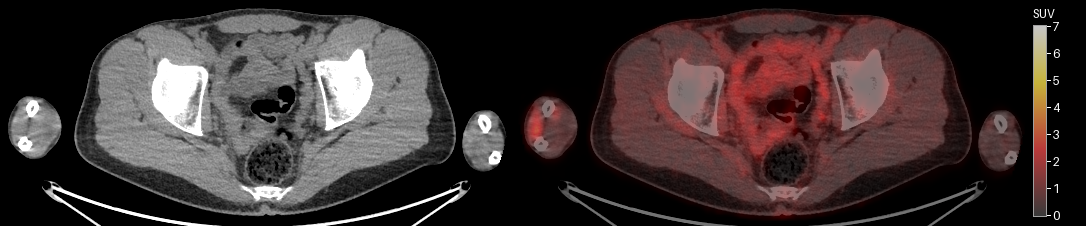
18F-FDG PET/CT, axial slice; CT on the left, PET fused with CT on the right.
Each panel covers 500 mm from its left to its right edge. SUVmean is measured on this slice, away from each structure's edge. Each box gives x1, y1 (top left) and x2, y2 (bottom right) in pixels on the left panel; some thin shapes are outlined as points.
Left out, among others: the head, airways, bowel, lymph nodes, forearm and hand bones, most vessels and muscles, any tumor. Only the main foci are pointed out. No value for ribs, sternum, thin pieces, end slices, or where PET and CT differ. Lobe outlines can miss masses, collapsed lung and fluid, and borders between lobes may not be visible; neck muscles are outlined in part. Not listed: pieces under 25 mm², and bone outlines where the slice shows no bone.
Pelvis.
Left external iliac or femoral artery at x1=314 y1=34 x2=323 y2=43. The right external iliac or femoral artery is at x1=194 y1=39 x2=203 y2=47. Left external iliac or femoral vein: x1=305 y1=41 x2=316 y2=59. Right external iliac or femoral vein: x1=202 y1=44 x2=214 y2=61. Left gluteus maximus, outline 424,109 427,111 425,132 419,145 357,167 315,194 298,194 305,173 339,141, SUVmean 0.6. Right gluteus maximus outline 102,116 125,129 152,132 207,155 233,181 241,197 228,199 169,171 110,153 99,138: SUVmean 0.7. Left gluteus medius, x1=377 y1=43 x2=426 y2=122, SUVmean 0.7. The right gluteus medius is at x1=99 y1=56 x2=140 y2=129, SUVmean 0.8. Left gluteus minimus x1=364 y1=50 x2=390 y2=116: SUVmean 0.9. Right gluteus minimus, outline 138,67 150,100 164,122 148,116 134,95 132,79, SUVmean 1.1. Left iliopsoas x1=319 y1=24 x2=369 y2=58: SUVmean 0.6. Right iliopsoas, x1=149 y1=30 x2=199 y2=64, SUVmean 0.7. Left ilium and acetabulum, x1=315 y1=50 x2=371 y2=129, SUVmean 0.6. The right ilium and acetabulum are at x1=152 y1=59 x2=207 y2=135, SUVmean 0.6. The sacrum is at x1=242 y1=186 x2=291 y2=198. Left femur: x1=346 y1=81 x2=356 y2=89. Right femur at x1=168 y1=84 x2=176 y2=96.